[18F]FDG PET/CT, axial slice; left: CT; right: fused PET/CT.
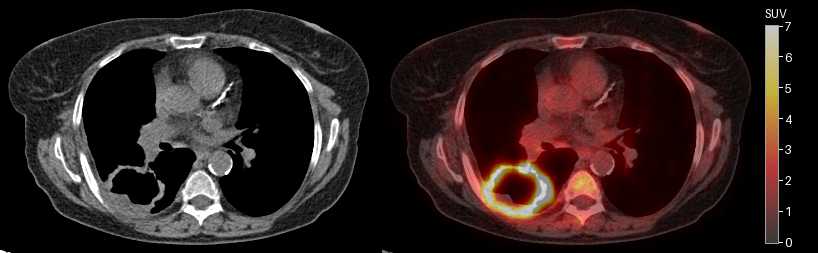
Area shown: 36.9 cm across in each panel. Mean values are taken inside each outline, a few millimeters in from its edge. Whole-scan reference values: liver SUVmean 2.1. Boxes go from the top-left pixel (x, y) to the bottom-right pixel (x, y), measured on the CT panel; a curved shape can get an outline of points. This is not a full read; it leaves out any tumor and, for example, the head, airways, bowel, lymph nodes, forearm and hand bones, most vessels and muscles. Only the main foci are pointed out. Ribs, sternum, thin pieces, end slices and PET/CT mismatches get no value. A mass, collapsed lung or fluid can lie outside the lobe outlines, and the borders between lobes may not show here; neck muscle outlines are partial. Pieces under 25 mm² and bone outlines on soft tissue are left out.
The slice passes through the chest.
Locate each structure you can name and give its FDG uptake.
Left lower lobe, (220, 141) to (312, 214), SUVmean 0.5, well below the liver. The right lower lobe is at (155, 149) to (194, 190) and outline (134, 146) (141, 148) (142, 157) (132, 161) (118, 159) (99, 174) (96, 160) (113, 157) (117, 152), SUVmean 0.9, below the liver. The right middle lobe is at (86, 71) to (155, 150), SUVmean 0.5, well below the liver. Left upper lobe (216, 48) to (313, 148): SUVmean 0.5, well below the liver. Right upper lobe at outline (134, 51) (162, 54) (153, 61) (150, 70) (106, 82) (93, 100) (92, 117) (85, 128) (83, 103) (91, 81) (108, 63) and (93, 149) to (122, 159). Left atrium at (191, 128) to (199, 136) and (205, 120) to (213, 125). Right atrium: (154, 74) to (167, 102). The aorta is at (165, 85) to (198, 111) and (210, 149) to (232, 174), SUVmean 1.7, below the liver. Junction of the right ventricular outflow tract and the main pulmonary artery (186, 58) to (224, 96): SUVmean 1.5, below the liver. The pulmonary artery is at (146, 131) to (169, 148) and (245, 149) to (255, 159). Left deep back muscles (205, 215) to (238, 231): SUVmean 1.2. The right deep back muscles are at (165, 215) to (196, 231), SUVmean 1.9 outside the focus. Left scapula: (328, 119) to (338, 150). The right scapula is at (54, 138) to (79, 181). The sternum is at (171, 36) to (203, 48). Vertebra (183, 171) to (216, 197) and (183, 206) to (218, 222): SUVmean 3.7. Right ribs at (99, 51) to (119, 67) and (73, 94) to (82, 125) and (82, 155) to (102, 204). The left ribs are at (250, 43) to (270, 51) and (294, 71) to (312, 91) and (311, 125) to (321, 165) and (216, 195) to (222, 208).
An area of increased uptake lies in the chest, right of the midline, next to the right lower lobe, covering (96, 159) to (174, 220); peak above SUV 7, the top of the scale. A focus of increased uptake lies at the edge of the right deep back muscles, at (191, 217) to (198, 223); peak SUV 3.4 in this picture. At the edge of a vertebra, degenerative change or muscle can take up FDG; infection, inflammation or a tumor can look the same.